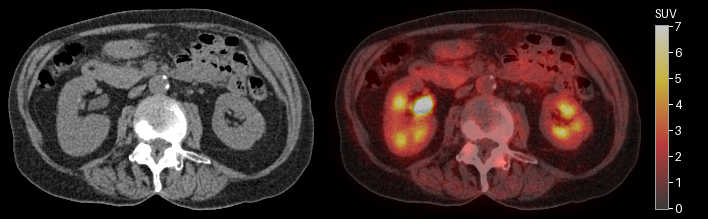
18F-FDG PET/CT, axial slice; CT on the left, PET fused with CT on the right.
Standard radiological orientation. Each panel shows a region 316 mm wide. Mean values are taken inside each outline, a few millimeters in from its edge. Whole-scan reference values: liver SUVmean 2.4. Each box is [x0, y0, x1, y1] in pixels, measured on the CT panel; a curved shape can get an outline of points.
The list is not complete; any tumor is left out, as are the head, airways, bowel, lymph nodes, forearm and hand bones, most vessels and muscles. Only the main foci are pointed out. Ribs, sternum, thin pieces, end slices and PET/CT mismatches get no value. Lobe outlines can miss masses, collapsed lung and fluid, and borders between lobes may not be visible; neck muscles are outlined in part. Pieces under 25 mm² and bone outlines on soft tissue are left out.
Abdominal level.
The left kidney is at [212, 93, 265, 149], SUVmean 3.0, above the liver. Right kidney [56, 76, 109, 155]: SUVmean 3.2, above the liver. Pancreas [115, 66, 143, 85]: SUVmean 2.2, similar to the liver. The stomach is at [107, 40, 148, 57], SUVmean 1.6, below the liver. Aorta, [149, 75, 169, 94], SUVmean 1.4, below the liver. Inferior vena cava at [129, 87, 141, 97]. The left deep back muscles are at [165, 164, 223, 197], SUVmean 0.9. Right deep back muscles [88, 163, 149, 196]: SUVmean 1.0. Left psoas at [189, 106, 200, 143]. The right psoas is at [118, 107, 131, 140], SUVmean 1.1. Vertebrae (parts of two levels) outline 168,105 178,106 184,114 185,133 179,140 181,148 207,158 210,160 208,164 186,157 179,170 174,167 173,157 165,151 173,145 160,136 168,125 and [136, 123, 152, 136] and [143, 132, 152, 139] and [128, 143, 149, 160] and outline 143,152 149,154 156,166 165,154 172,158 173,165 163,167 158,172 158,191 154,190 153,172 146,164 139,162: SUVmean 1.6.
On PET there is increased uptake at [227, 127, 241, 137], [232, 103, 246, 117] and [245, 123, 252, 129], in or next to the left kidney (highest among them: peak SUV 6.5 in this picture). Increased uptake in or close to the right kidney lies at [66, 95, 78, 109], [68, 134, 78, 146] and [83, 95, 105, 117]; highest among them: peak above SUV 7, the top of the scale.